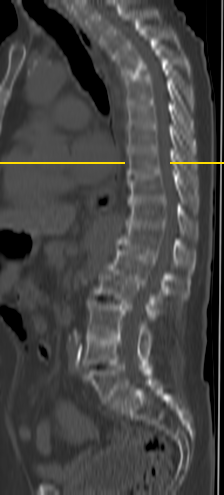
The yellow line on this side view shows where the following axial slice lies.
The line crosses the T9 vertebral body.
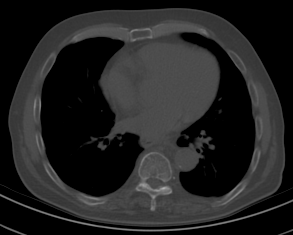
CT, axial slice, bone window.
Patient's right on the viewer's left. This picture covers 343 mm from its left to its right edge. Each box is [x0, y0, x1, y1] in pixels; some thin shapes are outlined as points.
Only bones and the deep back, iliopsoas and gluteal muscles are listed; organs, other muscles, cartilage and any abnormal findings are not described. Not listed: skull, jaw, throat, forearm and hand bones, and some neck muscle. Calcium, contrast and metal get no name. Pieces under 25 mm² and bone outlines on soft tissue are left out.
Anatomy:
Part of T8: [151, 199, 155, 209]
T9 vertebra: [135, 152, 171, 198]
Left 5th rib: [229, 52, 245, 72]
Left 6th rib: [248, 84, 257, 103]
Left 7th rib: [256, 118, 261, 138]
Left 8th rib: [251, 149, 259, 171]
Left 9th rib: [216, 183, 244, 205]
Right 5th rib: [41, 55, 54, 75]
Right 6th rib: [34, 97, 40, 120]
Right 7th rib: [36, 134, 43, 153]
Right 8th rib: [45, 164, 64, 189]
Right 9th rib: [81, 194, 106, 204]
Sternum: [129, 28, 153, 40]
Left deep back muscles: [157, 198, 196, 213]
Right deep back muscles: [112, 194, 148, 209]